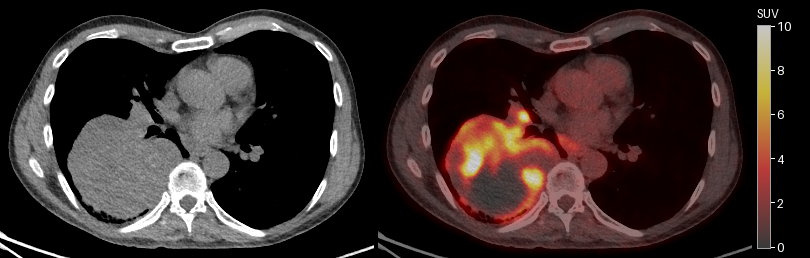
FDG PET/CT, axial view; left: CT; right: fused PET/CT.
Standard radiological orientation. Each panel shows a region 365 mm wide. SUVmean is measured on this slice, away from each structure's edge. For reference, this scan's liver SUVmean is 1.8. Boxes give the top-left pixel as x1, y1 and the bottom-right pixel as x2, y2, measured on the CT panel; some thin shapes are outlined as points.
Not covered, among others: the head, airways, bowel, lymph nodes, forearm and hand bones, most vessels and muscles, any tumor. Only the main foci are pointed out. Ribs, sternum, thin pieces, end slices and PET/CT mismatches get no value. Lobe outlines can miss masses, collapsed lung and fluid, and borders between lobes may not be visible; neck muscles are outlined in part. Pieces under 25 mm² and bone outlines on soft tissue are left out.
The slice passes through the chest.
Outlined structures:
- Left lower lobe: x1=212 y1=133 x2=329 y2=228; SUVmean about 0.4, well below the liver
- Right lower lobe: outline 56,95 107,107 75,126 61,164 64,174 59,166 51,129 51,101; SUVmean about 0.3, well below the liver
- Right middle lobe: x1=56 y1=42 x2=163 y2=115; SUVmean about 0.4, well below the liver
- Left upper lobe: x1=215 y1=30 x2=332 y2=145; SUVmean about 0.4, well below the liver
- Right upper lobe: outline 93,39 126,39 164,55 175,56 195,50 198,54 159,86 130,68 114,49 104,43 88,45 88,41; SUVmean about 0.4, well below the liver
- Left atrium: x1=185 y1=112 x2=229 y2=139; SUVmean about 1.5, below the liver
- Aorta: x1=178 y1=70 x2=221 y2=108 and x1=202 y1=152 x2=229 y2=178; SUVmean about 1.6, similar to the liver
- Junction of the right ventricular outflow tract and the main pulmonary artery: x1=212 y1=58 x2=250 y2=93; SUVmean about 1.4, below the liver
- Left deep back muscles: x1=193 y1=217 x2=234 y2=239; SUVmean about 0.9
- Right deep back muscles: x1=149 y1=217 x2=184 y2=236; SUVmean about 1.0
- Right scapula: x1=30 y1=159 x2=42 y2=176
- Sternum: x1=173 y1=37 x2=212 y2=51
- Vertebrae (parts of two levels): x1=191 y1=166 x2=205 y2=211 and x1=170 y1=194 x2=183 y2=211 and x1=178 y1=213 x2=195 y2=229
- Right ribs: x1=86 y1=30 x2=113 y2=39 and x1=53 y1=50 x2=66 y2=68 and x1=44 y1=86 x2=52 y2=105 and x1=44 y1=127 x2=52 y2=148 and x1=59 y1=176 x2=78 y2=209 and outline 164,193 167,194 169,202 154,221 136,229 125,229 148,215 158,205
- Left ribs: x1=273 y1=24 x2=283 y2=30 and x1=316 y1=43 x2=332 y2=61 and x1=334 y1=84 x2=341 y2=106 and x1=330 y1=132 x2=336 y2=156 and x1=307 y1=182 x2=324 y2=210 and outline 209,192 229,216 262,234 250,234 221,220 206,201
An area of increased uptake lies in the chest, right of the midline, next to the right lower lobe, covering x1=65 y1=108 x2=177 y2=185; peak over SUV 10, where the scale ends. Increased uptake in the chest, right of the midline, next to a right rib covers x1=117 y1=165 x2=167 y2=223 (peak SUV 9.7 in this picture). Focal uptake in the chest, near the midline, next to the left atrium, at x1=178 y1=134 x2=202 y2=153: peak SUV 4.2 in this picture. A focus of increased uptake lies in the chest, right of the midline, next to a right rib, at x1=79 y1=197 x2=94 y2=213; peak SUV 3.6 in this picture.